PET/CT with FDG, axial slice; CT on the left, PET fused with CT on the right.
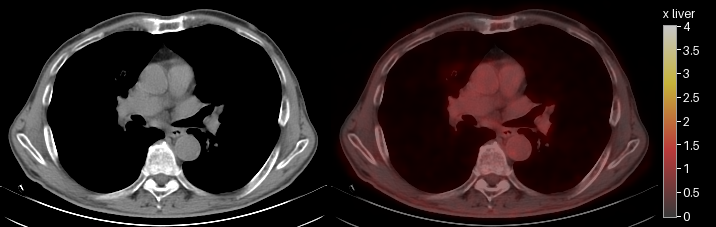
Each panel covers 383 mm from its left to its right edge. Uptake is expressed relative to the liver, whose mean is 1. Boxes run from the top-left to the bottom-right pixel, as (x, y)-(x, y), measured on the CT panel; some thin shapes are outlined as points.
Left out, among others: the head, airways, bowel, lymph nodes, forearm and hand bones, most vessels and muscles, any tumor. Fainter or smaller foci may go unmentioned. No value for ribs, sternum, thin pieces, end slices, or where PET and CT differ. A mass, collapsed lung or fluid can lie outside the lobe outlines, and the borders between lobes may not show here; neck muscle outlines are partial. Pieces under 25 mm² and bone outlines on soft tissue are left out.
Thoracic level.
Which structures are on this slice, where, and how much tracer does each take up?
Left lower lobe, (182, 119)-(277, 192), mean uptake 0.2 times the liver's. Right lower lobe (52, 116)-(163, 192): mean uptake 0.2 times the liver's. The left upper lobe is at (163, 25)-(280, 123), mean uptake 0.2 times the liver's. Right upper lobe (48, 32)-(161, 127): mean uptake 0.2 times the liver's. Aorta (140, 64)-(166, 92) and (175, 134)-(199, 161): mean uptake 0.8 times the liver's. Pulmonary artery outline (178, 63) (190, 70) (189, 83) (181, 95) (173, 97) (151, 115) (124, 111) (123, 104) (129, 98) (165, 94) (169, 87) (170, 69) and (209, 117)-(220, 132): mean uptake 0.7 times the liver's. The left deep back muscles are at (164, 193)-(201, 211), mean uptake 0.4 times the liver's. Right deep back muscles (126, 193)-(154, 209): mean uptake 0.4 times the liver's. The left scapula is at outline (305, 139) (307, 140) (307, 143) (303, 149) (293, 156) (284, 166) (276, 169) (277, 165) (288, 158) (295, 149) (297, 143). Right scapula at outline (18, 134) (22, 134) (28, 139) (46, 165) (42, 164) (20, 142) (17, 137). Sternum: (153, 19)-(182, 33). The vertebrae (parts of two levels) are at (145, 144)-(177, 175) and (147, 180)-(154, 184) and (167, 181)-(175, 185) and (144, 183)-(178, 199), mean uptake 0.6 times the liver's. Right ribs: (76, 36)-(100, 49) and (51, 58)-(64, 73) and (43, 86)-(52, 105) and (44, 128)-(57, 161) and outline (142, 170) (146, 172) (144, 181) (134, 191) (119, 197) (120, 191) (130, 187) (139, 178). The left ribs are at (240, 30)-(260, 43) and (275, 63)-(285, 83) and (278, 102)-(288, 126) and outline (276, 151) (276, 158) (264, 178) (251, 191) (241, 196) (247, 189) (250, 180) (262, 168) (270, 155) and (177, 170)-(200, 193).